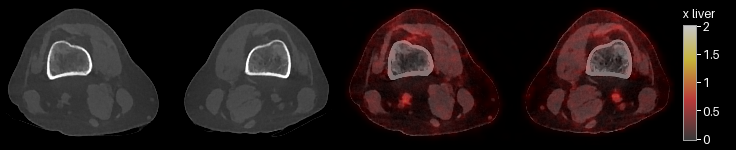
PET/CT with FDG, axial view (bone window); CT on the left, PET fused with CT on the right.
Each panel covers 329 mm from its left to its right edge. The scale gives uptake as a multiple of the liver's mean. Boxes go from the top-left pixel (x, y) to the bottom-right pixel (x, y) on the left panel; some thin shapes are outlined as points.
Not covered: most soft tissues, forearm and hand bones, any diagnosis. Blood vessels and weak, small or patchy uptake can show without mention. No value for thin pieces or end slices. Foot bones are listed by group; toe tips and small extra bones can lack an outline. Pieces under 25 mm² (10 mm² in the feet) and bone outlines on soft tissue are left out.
Thigh level.
Left femur, (244, 38) to (291, 77), about 0.1 x liver. The right femur is at (46, 38) to (93, 79), about 0.1 x liver.